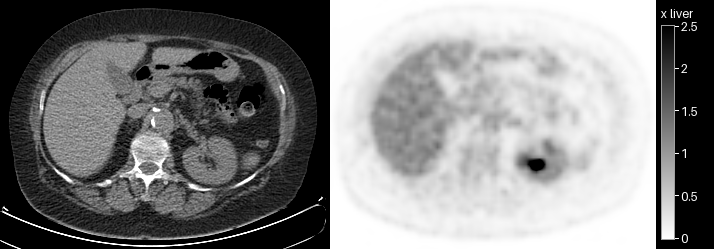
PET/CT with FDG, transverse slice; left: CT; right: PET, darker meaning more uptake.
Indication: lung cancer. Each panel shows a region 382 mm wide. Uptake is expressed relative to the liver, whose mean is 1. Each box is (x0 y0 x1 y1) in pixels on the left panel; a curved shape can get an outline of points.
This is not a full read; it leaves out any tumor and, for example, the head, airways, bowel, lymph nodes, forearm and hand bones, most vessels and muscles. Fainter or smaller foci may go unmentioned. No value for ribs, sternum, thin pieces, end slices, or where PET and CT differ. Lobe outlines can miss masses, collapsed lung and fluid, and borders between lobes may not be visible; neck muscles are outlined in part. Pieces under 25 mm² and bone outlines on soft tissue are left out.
Abdomen.
Left adrenal gland at (180 117 192 130). The gallbladder is at (107 63 132 93), mean uptake 0.3 times the liver's. Left kidney, (183 137 235 185), mean uptake 1.2 times the liver's. Liver, (43 41 147 177) and (152 46 202 63), mean uptake on this slice 1.1 times the whole liver's mean. Pancreas: outline 169,76 198,79 202,86 200,107 195,105 199,102 199,96 192,89 178,85 158,87 156,93 160,96 145,95 153,79 and (199 119 209 125) and (203 110 209 116) and (195 110 200 117). Spleen at (243 151 260 169). Stomach (151 50 238 81): mean uptake 0.6 times the liver's. The aorta is at (151 109 174 132), mean uptake 0.9 times the liver's. The inferior vena cava is at (128 103 147 118), mean uptake 0.8 times the liver's. Portal and splenic vein at (157 86 170 94). The left deep back muscles are at (151 183 206 216), mean uptake 0.3 times the liver's. Right deep back muscles, (82 183 141 211), mean uptake 0.3 times the liver's. Vertebra: (121 138 177 188). Right ribs at (39 91 44 110) and (54 168 71 182) and (97 180 110 186). Left ribs: (234 173 256 187) and (189 184 210 190).
On PET there is increased uptake at (197 159 214 171), in or next to the left kidney (peak above 2.5 times the liver's mean, the top of the scale).